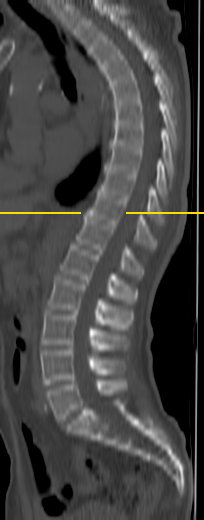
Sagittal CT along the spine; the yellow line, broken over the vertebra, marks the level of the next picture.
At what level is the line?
The line crosses the T11 vertebral body.
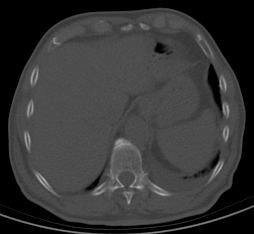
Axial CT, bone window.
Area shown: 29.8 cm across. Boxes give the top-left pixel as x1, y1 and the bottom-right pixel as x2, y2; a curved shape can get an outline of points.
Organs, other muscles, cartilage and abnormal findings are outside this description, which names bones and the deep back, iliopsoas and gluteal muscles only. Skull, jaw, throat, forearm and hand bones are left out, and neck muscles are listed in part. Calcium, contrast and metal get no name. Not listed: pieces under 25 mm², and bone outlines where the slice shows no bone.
Part of T10: x1=123 y1=191 x2=133 y2=203. T11 vertebra: x1=105 y1=139 x2=145 y2=196. Left 6th rib at x1=198 y1=35 x2=212 y2=58. Left 7th rib: x1=219 y1=76 x2=226 y2=91. The left 8th rib is at x1=223 y1=102 x2=228 y2=117. Left 9th rib at x1=223 y1=126 x2=228 y2=141. Left 10th rib: x1=208 y1=161 x2=223 y2=182. Left 11th rib at x1=144 y1=174 x2=172 y2=196. Right 6th rib at x1=51 y1=38 x2=57 y2=45. Right 7th rib: x1=30 y1=68 x2=37 y2=85. The right 8th rib is at x1=27 y1=101 x2=32 y2=117. Right 9th rib at x1=24 y1=131 x2=30 y2=151. Right 10th rib: x1=34 y1=171 x2=57 y2=195. Right 11th rib at x1=90 y1=183 x2=106 y2=195. The left deep back muscles are at x1=133 y1=195 x2=180 y2=211. The right deep back muscles are at x1=73 y1=195 x2=124 y2=211.